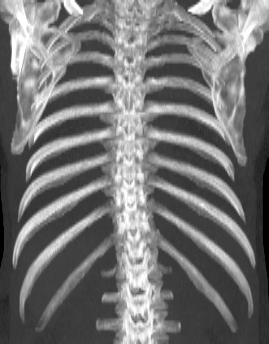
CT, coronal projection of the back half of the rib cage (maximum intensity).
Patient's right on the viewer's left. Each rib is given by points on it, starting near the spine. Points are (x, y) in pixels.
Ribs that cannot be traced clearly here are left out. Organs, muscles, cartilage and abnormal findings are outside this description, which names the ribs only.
Right 1st rib: (106, 4)
Right 2nd rib: (84, 8) (63, 23)
Right 3rd rib: (83, 24)
Right 4th rib: (102, 37) (81, 37)
Right 5th rib: (100, 58) (79, 57)
Right 6th rib: (99, 82) (78, 84) (57, 91)
Right 7th rib: (99, 109) (78, 111) (58, 118)
Right 8th rib: (100, 135) (79, 140) (58, 147)
Right 9th rib: (100, 159) (79, 167) (58, 177)
Right 10th rib: (100, 183) (79, 194) (60, 207)
Right 11th rib: (102, 210) (83, 224) (64, 238)
Right 12th rib: (106, 244) (87, 263) (68, 285)
Left 1st rib: (164, 8)
Left 2nd rib: (163, 17) (203, 26)
Left 3rd rib: (162, 27) (183, 27) (201, 35)
Left 4th rib: (159, 41) (181, 39)
Left 5th rib: (158, 60) (179, 58)
Left 6th rib: (157, 83) (178, 82) (199, 90)
Left 7th rib: (157, 108) (178, 109) (199, 116)
Left 8th rib: (158, 135) (179, 139) (200, 147)
Left 9th rib: (158, 160) (179, 167) (200, 178)
Left 10th rib: (158, 183) (180, 193) (202, 207)
Left 11th rib: (160, 210) (184, 227) (206, 244)
Left 12th rib: (165, 245) (188, 267) (210, 293)